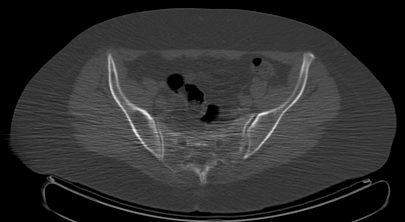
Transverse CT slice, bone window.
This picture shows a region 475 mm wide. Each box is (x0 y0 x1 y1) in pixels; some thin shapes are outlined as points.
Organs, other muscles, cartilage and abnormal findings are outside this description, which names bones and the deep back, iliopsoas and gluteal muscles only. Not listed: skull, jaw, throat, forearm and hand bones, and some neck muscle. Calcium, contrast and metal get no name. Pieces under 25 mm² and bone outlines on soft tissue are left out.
The slice passes through the pelvis.
Labeled structures:
- Left ilium: outline 305,53 311,53 314,58 308,67 301,95 281,116 260,147 243,158 247,148 244,145 246,130 257,114 280,105 293,93 300,79
- Right ilium: outline 108,52 120,89 129,100 145,110 156,125 161,144 159,157 140,142 111,93 108,82
- Sacrum: (157 116 251 183)
- Left deep back muscles: (213 167 229 180)
- Right deep back muscles: (178 171 196 181)
- Left gluteus maximus: outline 311,131 319,134 316,142 308,149 252,175 241,175 241,169 268,148
- Right gluteus maximus: outline 76,123 86,123 105,130 154,158 169,172 171,180 161,181 131,164 87,147 74,132
- Left gluteus medius: outline 321,71 329,76 335,89 336,106 333,113 324,120 273,140 275,132 288,115 315,91
- Right gluteus medius: (71 63 131 136)
- Left gluteus minimus: outline 313,64 318,68 315,86 294,109 290,110 301,97 310,67
- Right gluteus minimus: outline 99,59 104,60 107,85 120,113 112,107 100,88 97,73
- Left iliopsoas: (250 60 301 109)
- Right iliopsoas: (117 62 157 107)